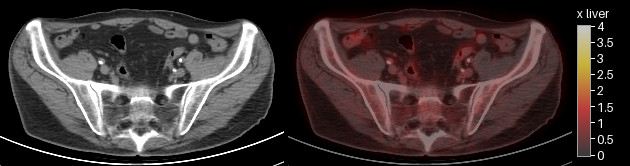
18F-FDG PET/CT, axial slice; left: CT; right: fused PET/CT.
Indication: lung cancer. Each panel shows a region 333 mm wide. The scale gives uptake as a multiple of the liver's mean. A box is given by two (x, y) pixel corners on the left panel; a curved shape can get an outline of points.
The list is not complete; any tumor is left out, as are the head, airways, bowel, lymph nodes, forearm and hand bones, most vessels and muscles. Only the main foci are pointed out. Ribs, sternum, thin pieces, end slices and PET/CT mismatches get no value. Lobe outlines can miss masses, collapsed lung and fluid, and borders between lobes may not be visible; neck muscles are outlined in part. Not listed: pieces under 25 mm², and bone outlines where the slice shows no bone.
Pelvic level.
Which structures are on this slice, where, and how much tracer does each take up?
Structures:
- Left iliac artery: (179, 58)-(183, 62)
- Right iliac artery: (99, 59)-(104, 64)
- Left iliac vein: (175, 68)-(184, 76)
- Right iliac vein: (100, 66)-(108, 74)
- Left paraspinal muscles: (148, 139)-(164, 148)
- Right paraspinal muscles: (112, 138)-(134, 149)
- Left gluteus maximus: outline (230, 110) (235, 112) (223, 125) (197, 139) (186, 140) (187, 135) (197, 126); about 0.3 x liver
- Right gluteus maximus: outline (49, 104) (89, 129) (97, 142) (88, 140) (68, 128) (52, 111); about 0.3 x liver
- Left gluteus medius: outline (262, 53) (267, 57) (268, 66) (257, 86) (245, 98) (208, 117) (199, 118) (206, 103) (215, 94) (250, 73); about 0.3 x liver
- Right gluteus medius: outline (18, 57) (69, 96) (78, 108) (78, 115) (62, 112) (43, 98) (19, 72) (16, 66); about 0.3 x liver
- Left gluteus minimus: (219, 62)-(252, 87)
- Right gluteus minimus: outline (25, 42) (35, 62) (54, 79) (31, 67) (27, 61) (24, 49)
- Left iliopsoas muscle: (184, 51)-(234, 79); about 0.2 x liver
- Right iliopsoas muscle: (49, 50)-(95, 78); about 0.3 x liver
- Left iliac bone: outline (246, 22) (257, 30) (246, 65) (209, 91) (189, 128) (181, 134) (179, 123) (190, 84) (217, 76) (230, 65) (238, 51); about 0.5 x liver
- Right iliac bone: outline (35, 20) (40, 23) (47, 52) (54, 64) (65, 74) (91, 83) (89, 86) (97, 99) (102, 123) (100, 134) (90, 127) (68, 86) (36, 62) (26, 30) (26, 26); about 0.5 x liver
- Sacrum: (91, 83)-(190, 151); about 0.5 x liver